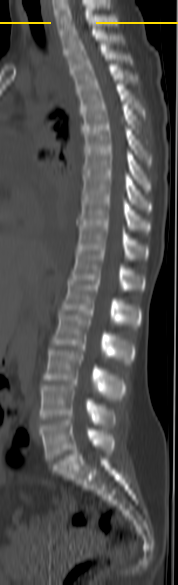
Sagittal CT along the spine; the yellow line, broken over the vertebra, marks the level of the next picture.
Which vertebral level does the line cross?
The slice is at T1.
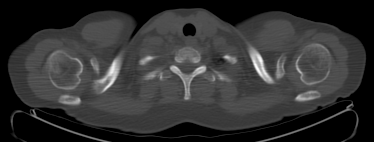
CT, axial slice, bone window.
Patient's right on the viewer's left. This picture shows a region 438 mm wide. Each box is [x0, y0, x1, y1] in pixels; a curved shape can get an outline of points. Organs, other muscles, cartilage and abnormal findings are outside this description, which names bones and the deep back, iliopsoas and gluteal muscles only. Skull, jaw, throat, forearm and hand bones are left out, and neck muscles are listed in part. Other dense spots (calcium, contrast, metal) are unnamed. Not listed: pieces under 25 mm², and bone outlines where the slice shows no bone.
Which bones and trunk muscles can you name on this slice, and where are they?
T1 vertebra: [174, 47, 200, 62] and outline 170,67 178,69 184,74 190,74 195,70 205,68 203,72 194,76 190,81 189,97 187,99 184,98 183,81. Part of T2: [159, 71, 170, 80] and [204, 73, 214, 81]. Left 1st rib: [223, 55, 236, 63]. Left 2nd rib: [212, 69, 229, 81]. Right 1st rib at [139, 56, 154, 64]. Right 2nd rib at [139, 64, 167, 81]. Left clavicle at outline 251,47 258,53 267,72 277,83 269,83 259,74 250,54. Right clavicle: [92, 60, 119, 92]. The left humerus is at [295, 44, 330, 85]. The right humerus is at [46, 50, 82, 90]. Left scapula: [296, 89, 319, 101] and [274, 58, 285, 81]. Right scapula at [59, 93, 79, 104] and [92, 60, 97, 71]. The left deep back muscles are at [192, 78, 213, 99]. Right deep back muscles at [160, 77, 181, 97].